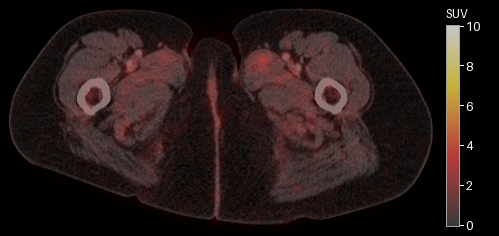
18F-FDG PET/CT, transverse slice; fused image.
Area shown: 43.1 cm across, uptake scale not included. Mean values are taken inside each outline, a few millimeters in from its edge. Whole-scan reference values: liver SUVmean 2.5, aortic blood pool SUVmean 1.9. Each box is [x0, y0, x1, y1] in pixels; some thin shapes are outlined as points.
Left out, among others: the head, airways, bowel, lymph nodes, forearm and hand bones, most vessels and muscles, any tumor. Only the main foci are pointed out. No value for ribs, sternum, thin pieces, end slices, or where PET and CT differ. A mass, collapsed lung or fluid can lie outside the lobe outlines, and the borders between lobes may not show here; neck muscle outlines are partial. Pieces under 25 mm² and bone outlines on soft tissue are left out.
Level of the upper thighs, below the pelvic bones.
The left gluteus maximus is at [281, 128, 372, 195], SUVmean 0.6. The right gluteus maximus is at [72, 125, 152, 178], SUVmean 0.5. The left femur is at [315, 78, 346, 113], SUVmean 1.0. The right femur is at [77, 78, 109, 114], SUVmean 1.1.